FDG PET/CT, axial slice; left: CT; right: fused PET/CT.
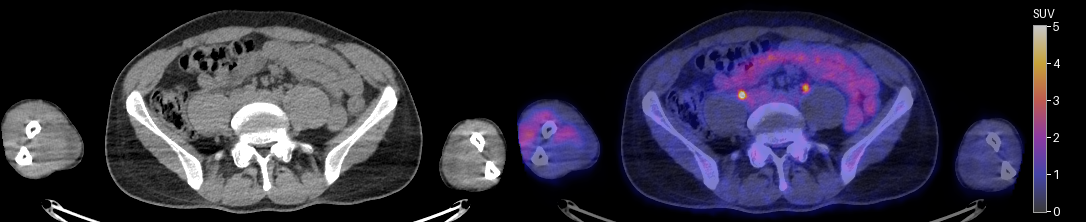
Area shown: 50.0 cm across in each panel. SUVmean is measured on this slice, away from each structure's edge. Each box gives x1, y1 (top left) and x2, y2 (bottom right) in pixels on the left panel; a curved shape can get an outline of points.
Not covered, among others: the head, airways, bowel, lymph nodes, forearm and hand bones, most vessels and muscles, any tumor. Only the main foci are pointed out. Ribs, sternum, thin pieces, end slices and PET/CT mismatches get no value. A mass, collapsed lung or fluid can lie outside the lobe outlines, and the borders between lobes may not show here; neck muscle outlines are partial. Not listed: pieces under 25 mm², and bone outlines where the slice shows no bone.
Level of the iliac crests.
[{"structure": "left iliac artery", "location": "x1=274 y1=90 x2=282 y2=98"}, {"structure": "right iliac artery", "location": "x1=243 y1=85 x2=254 y2=94"}, {"structure": "left iliac vein", "location": "x1=249 y1=90 x2=277 y2=102"}, {"structure": "right iliac vein", "location": "x1=229 y1=90 x2=245 y2=109"}, {"structure": "left deep back muscles", "location": "x1=273 y1=167 x2=320 y2=201", "uptake": "SUVmean 0.6"}, {"structure": "right deep back muscles", "location": "x1=205 y1=167 x2=260 y2=203", "uptake": "SUVmean 0.6"}, {"structure": "left gluteus medius", "location": "outline 387,117 391,119 389,128 374,151 346,169 344,163 354,145", "uptake": "SUVmean 0.7"}, {"structure": "right gluteus medius", "location": "outline 132,122 149,131 172,152 182,167 182,177 142,144 133,131", "uptake": "SUVmean 0.8"}, {"structure": "left psoas", "location": "x1=283 y1=87 x2=327 y2=127", "uptake": "SUVmean 0.6"}, {"structure": "left iliacus", "location": "outline 368,110 364,119 345,138 335,144 330,142 333,136 352,124"}, {"structure": "right psoas", "location": "x1=186 y1=92 x2=229 y2=135", "uptake": "SUVmean 0.6"}, {"structure": "right iliacus", "location": "outline 153,115 170,125 194,150 191,152 185,149 164,133 154,121"}, {"structure": "left ilium", "location": "outline 388,86 394,91 396,104 348,150 337,177 328,184 326,157 366,121", "uptake": "SUVmean 1.1"}, {"structure": "right ilium", "location": "outline 134,90 140,94 154,124 198,161 202,181 197,189 188,183 177,154 128,112 126,100", "uptake": "SUVmean 1.0"}, {"structure": "vertebrae (parts of two levels)", "location": "outline 256,103 273,105 280,110 280,113 259,110 250,114 234,128 231,125 234,116 242,108 and outline 279,129 284,130 291,141 308,145 311,151 296,147 285,161 278,151 271,151 276,140 248,142 246,144 259,156 267,158 265,170 270,187 264,189 257,157 250,153 238,166 231,150 242,135 and x1=216 y1=153 x2=222 y2=158 and x1=243 y1=154 x2=251 y2=163", "uptake": "SUVmean 1.2"}]
Further areas of uptake in the abdomen or pelvis: x1=223 y1=91 x2=229 y2=97; peak above SUV 5, the top of the scale.